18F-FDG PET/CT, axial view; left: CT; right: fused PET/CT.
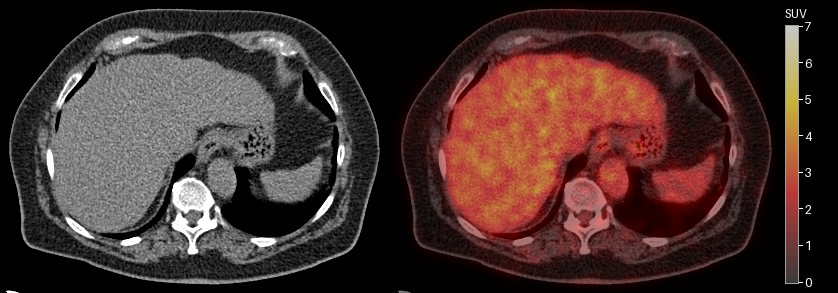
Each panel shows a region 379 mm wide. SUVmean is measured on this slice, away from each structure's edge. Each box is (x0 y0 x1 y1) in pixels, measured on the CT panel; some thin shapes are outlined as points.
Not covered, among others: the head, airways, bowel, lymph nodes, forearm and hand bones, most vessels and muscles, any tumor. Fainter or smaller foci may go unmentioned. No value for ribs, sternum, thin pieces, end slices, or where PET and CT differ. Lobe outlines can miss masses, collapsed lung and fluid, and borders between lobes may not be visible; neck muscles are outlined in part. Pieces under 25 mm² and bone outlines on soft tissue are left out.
Level of the lung bases and upper abdomen.
[{"structure": "liver", "location": "(54 53 268 231)", "uptake": "SUVmean 3.0"}, {"structure": "left lower lobe", "location": "outline 235,167 247,172 245,191 248,197 269,209 307,206 329,188 334,167 335,181 315,214 298,228 281,235 252,234 232,225 222,212 237,188 and (332 133 338 148)", "uptake": "SUVmean 0.7"}, {"structure": "right lower lobe", "location": "(114 190 170 238) and (172 156 193 181)"}, {"structure": "right middle lobe", "location": "(75 66 93 88)"}, {"structure": "left upper lobe", "location": "outline 306,73 313,79 316,88 331,109 325,111 306,92"}, {"structure": "spleen", "location": "(260 156 322 201)", "uptake": "SUVmean 2.1"}, {"structure": "stomach", "location": "(228 99 276 165)", "uptake": "SUVmean 2.2"}, {"structure": "aorta", "location": "(208 158 236 197)", "uptake": "SUVmean 2.6"}, {"structure": "inferior vena cava", "location": "(169 136 185 151)"}, {"structure": "left deep back muscles", "location": "(199 230 247 257)", "uptake": "SUVmean 0.9"}, {"structure": "right deep back muscles", "location": "(135 232 187 258)", "uptake": "SUVmean 0.9"}, {"structure": "vertebrae (parts of two levels)", "location": "(172 179 214 223) and (174 212 187 223) and outline 214,224 213,228 200,232 194,239 196,252 188,252 188,236 172,226 187,226 193,229 197,226 213,226"}, {"structure": "right ribs", "location": "(57 72 81 103) and (46 149 53 177) and (65 216 91 237) and (120 238 139 245)"}, {"structure": "left ribs", "location": "(319 82 336 111) and (337 144 344 163) and (316 193 333 218) and (252 238 276 246)"}]